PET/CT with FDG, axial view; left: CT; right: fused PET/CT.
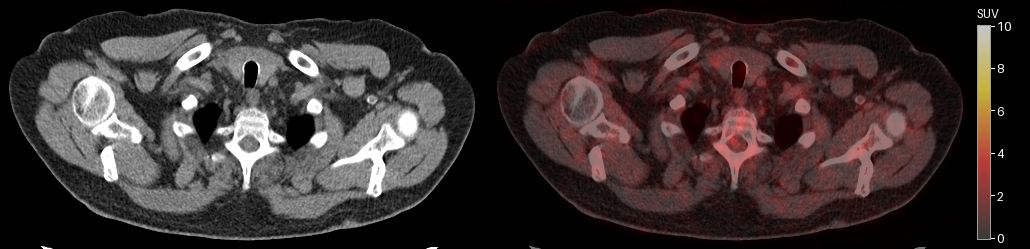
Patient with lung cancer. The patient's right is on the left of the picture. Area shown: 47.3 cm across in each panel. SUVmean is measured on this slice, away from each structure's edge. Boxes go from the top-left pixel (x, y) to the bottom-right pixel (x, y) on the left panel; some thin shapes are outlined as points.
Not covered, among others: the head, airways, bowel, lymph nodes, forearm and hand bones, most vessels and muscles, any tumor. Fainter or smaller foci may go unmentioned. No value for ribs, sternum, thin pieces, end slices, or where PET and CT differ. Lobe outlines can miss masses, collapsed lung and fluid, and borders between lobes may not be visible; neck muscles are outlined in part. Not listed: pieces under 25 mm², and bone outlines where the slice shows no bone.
Lower neck and top of the chest.
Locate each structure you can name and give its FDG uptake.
| Structure | Location | Uptake |
|---|---|---|
| upper lobe of the left lung | (288, 116) to (312, 146) | - |
| upper lobe of the right lung | (195, 105) to (217, 137) | - |
| left lobe of the thyroid | (251, 49) to (276, 84) | mean SUV 1.1 |
| right lobe of the thyroid | (228, 48) to (250, 78) | mean SUV 1.3 |
| left paraspinal muscles | (253, 156) to (283, 189) | mean SUV 1.0 |
| right paraspinal muscles | (210, 151) to (240, 184) | mean SUV 1.1 |
| left clavicle | (288, 50) to (318, 76) | mean SUV 1.5 |
| right clavicle | (176, 43) to (211, 70) | mean SUV 0.9 |
| left humerus | (394, 111) to (417, 139) | - |
| right humerus | (72, 76) to (114, 127) | mean SUV 0.7 |
| left scapula | outline (387, 123) (395, 126) (405, 142) (401, 147) (383, 153) (385, 172) (381, 190) (372, 195) (367, 192) (371, 167) (368, 161) (332, 165) (354, 156) | mean SUV 1.5 |
| right scapula | outline (113, 112) (120, 121) (135, 126) (141, 137) (135, 143) (117, 142) (114, 147) (117, 178) (108, 180) (104, 175) (101, 153) (109, 140) (89, 128) (103, 122) | mean SUV 1.2 |
| vertebrae (parts of three levels) | (236, 108) to (267, 127) and outline (238, 124) (266, 128) (267, 141) (278, 150) (264, 153) (252, 162) (246, 189) (241, 162) (225, 146) (225, 142) (232, 140) and (212, 153) to (220, 160) | mean SUV 1.9 |
| right ribs | (182, 96) to (197, 109) and (173, 122) to (194, 135) and (218, 128) to (231, 132) | - |
| left ribs | (307, 101) to (321, 113) and (269, 131) to (283, 141) and (310, 133) to (326, 147) | - |